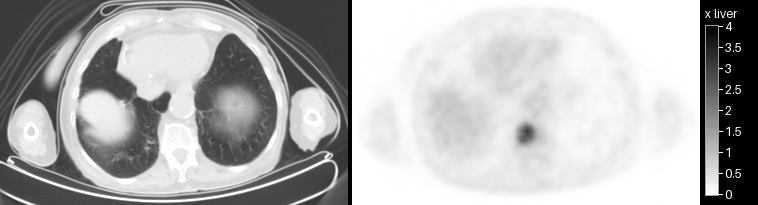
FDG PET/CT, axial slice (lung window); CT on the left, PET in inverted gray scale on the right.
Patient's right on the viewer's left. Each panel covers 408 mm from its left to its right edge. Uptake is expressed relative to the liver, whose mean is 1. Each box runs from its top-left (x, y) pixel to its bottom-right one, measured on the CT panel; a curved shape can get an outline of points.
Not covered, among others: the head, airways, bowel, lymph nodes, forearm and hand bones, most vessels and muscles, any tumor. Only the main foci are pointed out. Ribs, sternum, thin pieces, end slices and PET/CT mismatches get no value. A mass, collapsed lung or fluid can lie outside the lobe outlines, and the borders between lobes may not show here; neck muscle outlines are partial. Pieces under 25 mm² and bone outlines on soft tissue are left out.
Level of the lung bases and upper abdomen.
Structures:
Liver: (82, 94) to (116, 125); here 0.8 times the whole liver's mean
Left lower lobe: (195, 47) to (276, 165); mean uptake 0.2 times the liver's
Right lower lobe: (76, 70) to (170, 178); mean uptake 0.3 times the liver's
Right middle lobe: (80, 38) to (121, 87); mean uptake 0.2 times the liver's
Left upper lobe: (217, 33) to (251, 51)
Myocardium: (169, 34) to (211, 80)
Right atrium: (120, 60) to (152, 83)
Left ventricle: (183, 39) to (206, 68); mean uptake 0.6 times the liver's
Right ventricle: (131, 33) to (189, 73); mean uptake 0.7 times the liver's
Aorta: (170, 93) to (193, 116); mean uptake 0.7 times the liver's
Inferior vena cava: (139, 82) to (163, 97); mean uptake 0.7 times the liver's
Left deep back muscles: (188, 164) to (224, 180); mean uptake 0.3 times the liver's
Right deep back muscles: (144, 167) to (177, 184); mean uptake 0.3 times the liver's
Left humerus: (304, 108) to (321, 125); mean uptake 0.3 times the liver's
Right humerus: (24, 122) to (38, 139); mean uptake 0.3 times the liver's
Vertebrae (parts of two levels): (162, 124) to (196, 164) and (170, 160) to (193, 181)
Right ribs: (79, 60) to (87, 73) and (73, 87) to (78, 98) and (71, 112) to (74, 124) and (82, 151) to (95, 166) and (116, 179) to (134, 183)
Left ribs: (249, 44) to (259, 55) and (265, 68) to (271, 78) and (276, 93) to (281, 106) and (267, 133) to (276, 149) and (229, 166) to (245, 171)
Focal uptake in the spine, at (168, 126) to (181, 142): peak uptake 3.1 times the liver's mean.